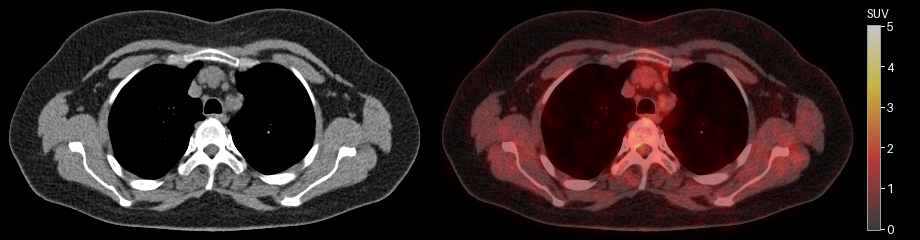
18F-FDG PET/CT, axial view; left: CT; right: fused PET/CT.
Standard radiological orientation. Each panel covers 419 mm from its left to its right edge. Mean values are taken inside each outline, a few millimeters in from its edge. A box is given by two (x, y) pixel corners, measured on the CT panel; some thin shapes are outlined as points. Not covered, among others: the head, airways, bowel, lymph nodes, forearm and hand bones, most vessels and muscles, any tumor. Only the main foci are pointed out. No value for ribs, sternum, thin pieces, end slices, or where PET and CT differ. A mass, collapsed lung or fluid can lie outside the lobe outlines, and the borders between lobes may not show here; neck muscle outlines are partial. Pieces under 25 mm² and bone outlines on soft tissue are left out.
Chest.
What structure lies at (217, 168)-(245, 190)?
Left deep back muscles, SUVmean about 0.8.
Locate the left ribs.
At (294, 70)-(314, 104) and (227, 137)-(240, 155) and (303, 145)-(317, 167) and (261, 174)-(293, 183).
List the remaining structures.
Right upper lobe: (109, 62)-(204, 178); SUVmean about 0.4
Left scapula: outline (342, 147) (354, 148) (355, 153) (352, 156) (342, 157) (334, 172) (306, 191) (298, 204) (283, 203) (285, 197) (296, 196) (327, 175) (333, 169)
Right deep back muscles: (177, 168)-(207, 190); SUVmean about 1.1
Sternum: (188, 49)-(238, 64)
Left upper lobe: (228, 64)-(314, 173); SUVmean about 0.4
Right scapula: outline (72, 142) (79, 142) (82, 145) (89, 169) (128, 201) (128, 204) (121, 204) (118, 196) (85, 168) (82, 155) (70, 149) (69, 144)
Vertebrae (parts of two levels): (203, 119)-(219, 124) and (181, 122)-(242, 173) and (208, 165)-(214, 187); SUVmean about 1.6
Right ribs: (109, 71)-(136, 103) and (185, 139)-(195, 155) and (108, 156)-(120, 175) and (132, 181)-(162, 189)